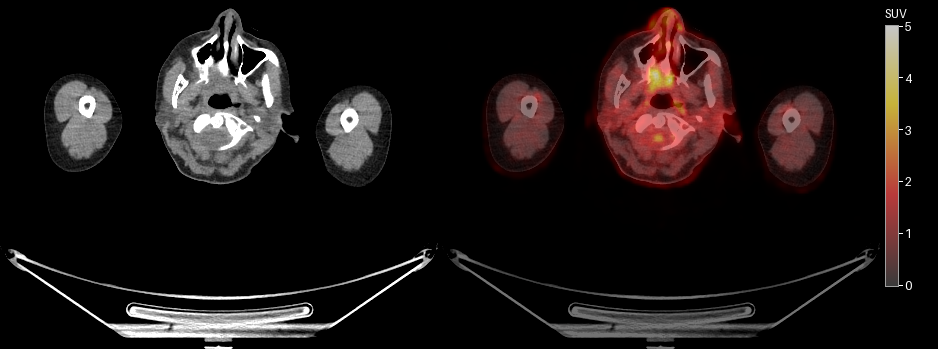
[18F]FDG PET/CT, transverse slice; CT on the left, PET fused with CT on the right.
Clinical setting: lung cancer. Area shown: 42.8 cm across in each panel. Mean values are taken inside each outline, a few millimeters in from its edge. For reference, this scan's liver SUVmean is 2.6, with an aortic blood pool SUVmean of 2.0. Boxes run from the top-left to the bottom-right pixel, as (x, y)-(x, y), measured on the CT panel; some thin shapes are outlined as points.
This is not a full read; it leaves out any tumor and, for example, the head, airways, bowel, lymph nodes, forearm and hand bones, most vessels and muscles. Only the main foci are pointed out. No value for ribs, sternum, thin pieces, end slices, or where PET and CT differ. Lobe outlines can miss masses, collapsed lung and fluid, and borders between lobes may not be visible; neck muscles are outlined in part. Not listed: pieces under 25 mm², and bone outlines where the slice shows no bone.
Level of the upper cervical spine.
Anatomy and uptake:
Left humerus: (341, 108)-(357, 131); SUVmean 0.5
Right humerus: (79, 95)-(95, 117); SUVmean 0.4
Cervical vertebrae (parts of two levels): (194, 114)-(207, 131) and outline (225, 114) (231, 114) (245, 124) (239, 126) (240, 130) (244, 130) (246, 126) (251, 129) (244, 132) (233, 145) (221, 149) (233, 140) (226, 125) and (210, 116)-(221, 127); SUVmean 1.3